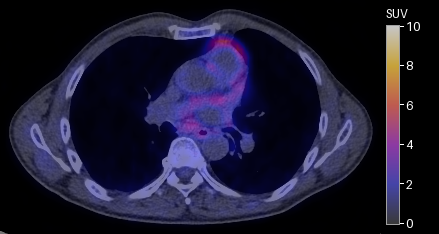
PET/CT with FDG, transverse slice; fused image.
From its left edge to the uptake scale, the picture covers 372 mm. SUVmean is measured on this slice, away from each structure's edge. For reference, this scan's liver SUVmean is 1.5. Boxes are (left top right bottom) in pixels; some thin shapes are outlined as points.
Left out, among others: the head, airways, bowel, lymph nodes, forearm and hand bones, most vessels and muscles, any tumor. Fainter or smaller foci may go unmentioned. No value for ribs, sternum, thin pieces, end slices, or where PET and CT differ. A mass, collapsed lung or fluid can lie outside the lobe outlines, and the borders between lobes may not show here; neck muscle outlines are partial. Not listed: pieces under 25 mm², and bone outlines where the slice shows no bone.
The slice passes through the chest.
| Structure | Location | Uptake |
|---|---|---|
| left lower lobe | (212 137 307 193) | SUVmean about 0.5, well below the liver |
| right lower lobe | (84 125 174 190) | SUVmean about 0.5, well below the liver |
| left upper lobe | (234 30 319 149) | SUVmean about 0.3, well below the liver |
| right upper lobe | (71 37 211 161) | SUVmean about 0.4, well below the liver |
| left atrium | (203 107 213 115) | - |
| aorta | (175 65 207 92) and (201 134 228 160) | SUVmean about 1.1, below the liver |
| main pulmonary artery | (208 45 242 86) | SUVmean about 1.4, similar to the liver |
| pulmonary artery | (151 102 190 123) and (243 137 254 150) | SUVmean about 1.4, similar to the liver |
| left deep back muscles | (192 190 231 210) | SUVmean about 0.8 |
| right deep back muscles | (149 188 182 210) | SUVmean about 0.8 |
| left scapula | outline 348,120 351,123 351,131 347,139 321,163 316,165 317,160 334,146 338,133 | - |
| right scapula | outline 34,124 39,128 50,151 61,159 68,166 68,169 63,168 46,150 34,142 30,132 | - |
| sternum | (175 25 214 38) | - |
| vertebrae (parts of two levels) | (166 137 202 167) and (168 173 177 181) and (191 173 200 181) and (169 181 202 195) | SUVmean about 1.6 |
| right ribs | (66 65 82 98) and (61 119 70 143) and (67 151 80 172) and outline 164,160 169,169 164,181 151,194 139,198 132,197 132,194 146,187 161,175 164,170 and (86 181 110 200) | - |
| left ribs | (300 51 320 84) and (318 113 327 136) and (303 148 316 172) and (201 164 234 196) and (266 179 296 201) | - |